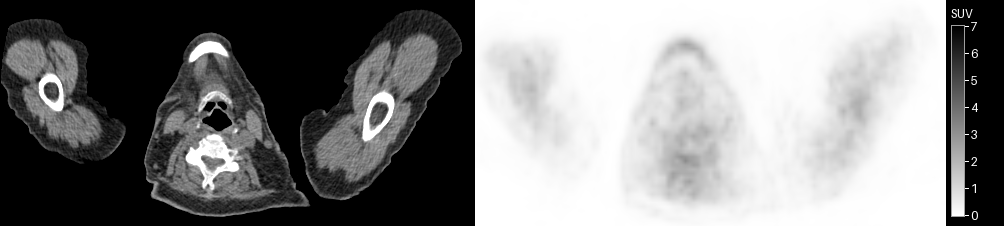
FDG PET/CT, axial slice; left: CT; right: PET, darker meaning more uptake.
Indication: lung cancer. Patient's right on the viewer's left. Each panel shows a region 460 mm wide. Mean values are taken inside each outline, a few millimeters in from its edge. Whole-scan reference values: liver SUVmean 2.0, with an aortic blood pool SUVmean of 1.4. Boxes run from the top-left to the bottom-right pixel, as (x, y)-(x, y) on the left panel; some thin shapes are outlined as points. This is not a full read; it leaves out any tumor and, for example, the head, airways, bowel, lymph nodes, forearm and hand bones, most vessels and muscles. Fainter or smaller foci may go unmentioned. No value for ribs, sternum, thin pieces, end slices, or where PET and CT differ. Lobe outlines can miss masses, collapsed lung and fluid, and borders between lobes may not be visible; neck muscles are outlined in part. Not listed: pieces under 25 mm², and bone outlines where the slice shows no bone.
Level of the middle cervical spine.
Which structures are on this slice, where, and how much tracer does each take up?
Left deep back muscles (part), (215, 173)-(234, 191), SUVmean 1.8. The left humerus is at (362, 92)-(393, 142), SUVmean 1.6. Right humerus, (39, 74)-(63, 111), SUVmean 1.5. The cervical vertebrae (parts of two levels) are at (208, 135)-(220, 138) and (186, 139)-(239, 189), SUVmean 1.9.